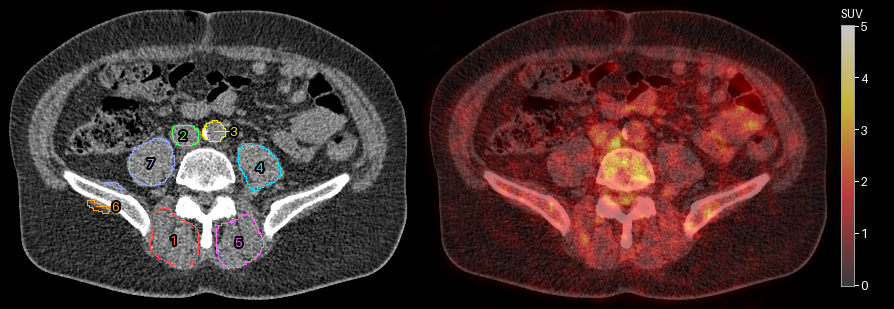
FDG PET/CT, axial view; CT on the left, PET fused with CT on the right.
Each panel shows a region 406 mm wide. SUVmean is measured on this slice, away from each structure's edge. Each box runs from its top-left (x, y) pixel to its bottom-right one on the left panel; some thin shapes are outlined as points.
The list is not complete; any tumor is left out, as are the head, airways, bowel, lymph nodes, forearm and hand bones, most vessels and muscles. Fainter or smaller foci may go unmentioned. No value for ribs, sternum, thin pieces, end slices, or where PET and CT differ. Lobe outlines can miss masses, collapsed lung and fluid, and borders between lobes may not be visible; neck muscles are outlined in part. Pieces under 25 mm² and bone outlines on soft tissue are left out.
Level of the iliac crests.
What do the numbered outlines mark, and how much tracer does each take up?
1: right paraspinal muscles, mean SUV 1.4
2: IVC, mean SUV 2.1
3: aorta, mean SUV 1.7
4: left psoas muscle, mean SUV 1.1
5: left paraspinal muscles, mean SUV 1.3
6: right gluteus medius
7: right psoas and iliacus, mean SUV 1.1
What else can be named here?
Left iliac bone: outline (346, 172) (349, 179) (337, 193) (307, 205) (267, 238) (264, 223) (273, 203) (289, 195) (311, 191); mean SUV 1.8
Right iliac bone: outline (64, 169) (134, 198) (148, 215) (149, 230) (142, 234) (114, 208) (79, 193) (65, 179); mean SUV 1.7
Vertebrae (parts of two levels): (176, 149) to (234, 190) and (176, 197) to (186, 214) and (218, 197) to (235, 214) and outline (189, 202) (194, 203) (206, 217) (218, 203) (229, 211) (229, 216) (224, 214) (209, 220) (211, 244) (208, 247) (201, 244) (204, 223) (194, 216) (181, 216) (182, 209); mean SUV 2.5